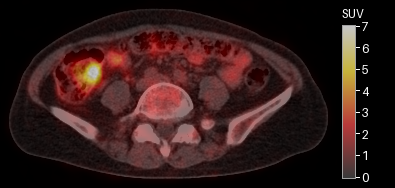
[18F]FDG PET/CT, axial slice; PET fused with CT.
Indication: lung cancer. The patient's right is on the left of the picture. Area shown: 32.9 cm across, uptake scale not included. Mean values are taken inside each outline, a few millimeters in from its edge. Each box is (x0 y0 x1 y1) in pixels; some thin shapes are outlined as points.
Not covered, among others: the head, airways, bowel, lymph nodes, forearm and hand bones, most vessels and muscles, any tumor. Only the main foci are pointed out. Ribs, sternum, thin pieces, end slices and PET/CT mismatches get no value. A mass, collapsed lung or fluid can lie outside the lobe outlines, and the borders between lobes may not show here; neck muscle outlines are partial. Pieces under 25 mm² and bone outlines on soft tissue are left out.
Lower abdomen, at the iliac crests.
The left common iliac artery is at (173 69 191 83). Right common iliac artery: (144 67 155 77). The left iliac vein is at (149 73 171 83). Right iliac vein at (135 78 149 91). Left deep back muscles, (173 141 221 166), SUVmean 0.7. Right deep back muscles (101 133 160 166): SUVmean 0.7. The left psoas is at (199 76 226 106), SUVmean 0.8. Right psoas (102 81 129 109): SUVmean 0.7. Left ilium, outline 289,86 293,86 292,94 281,107 260,119 241,142 236,145 226,143 231,120 261,108, SUVmean 1.0. Right ilium outline 51,106 92,124 96,129 95,139 87,139 54,116: SUVmean 0.9. Sacrum: (200 120 215 128). The vertebra is at (127 83 192 119) and (139 129 158 142) and (174 131 189 142) and (160 141 169 156), SUVmean 1.9.
There is also increased uptake at (82 63 100 83) (peak above SUV 7, the top of the scale), outside the named organs.